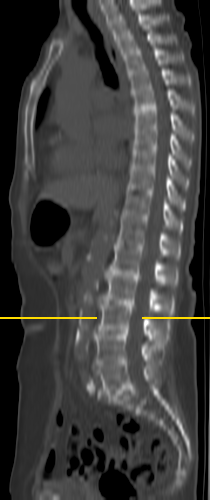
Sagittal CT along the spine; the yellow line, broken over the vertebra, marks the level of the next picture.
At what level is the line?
The line crosses the L3 vertebral body.
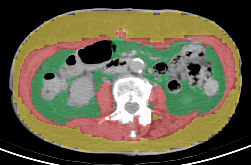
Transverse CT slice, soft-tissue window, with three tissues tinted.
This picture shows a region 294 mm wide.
Cross-sectional areas at the third lumbar vertebra:
Yellow: subcutaneous fat, 126 cm²
Green: visceral fat, 70 cm²
Red: skeletal muscle, 83 cm²